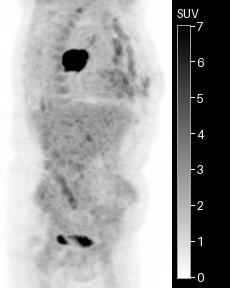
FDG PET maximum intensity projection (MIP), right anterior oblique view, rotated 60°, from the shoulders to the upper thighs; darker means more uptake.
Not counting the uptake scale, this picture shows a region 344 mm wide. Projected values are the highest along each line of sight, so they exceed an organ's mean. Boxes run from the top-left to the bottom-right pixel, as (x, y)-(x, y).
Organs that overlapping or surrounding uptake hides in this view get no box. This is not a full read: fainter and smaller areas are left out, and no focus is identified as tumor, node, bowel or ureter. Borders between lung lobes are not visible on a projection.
Liver (30, 99)-(137, 171): around SUV 2.6 as projected. The left kidney is at (69, 112)-(101, 164), SUV up to 4.7 here. The bladder is at (67, 233)-(101, 251), peak above the display maximum of SUV 7.
An area of increased uptake lies in the chest, left of the midline, covering (61, 48)-(90, 73); peak above the display maximum of SUV 7. Focal uptake in the chest, near the midline, at (112, 38)-(123, 57): SUV up to 5.1 here. Focal uptake in the lower neck or upper chest, right of the midline, at (75, 7)-(83, 14): SUV up to 4.4 here. There is a focus of increased uptake in the chest, near the midline (SUV up to 3.7 here), at (127, 59)-(135, 77). There is a focus of increased uptake in the chest, near the midline (SUV up to 3.5 here), at (112, 22)-(122, 38). There is a focus of increased uptake in the chest, near the midline (SUV up to 3.3 here), at (89, 35)-(96, 45).
Further increased uptake at (61, 187)-(74, 203) and (55, 235)-(68, 245) (brightest of these: peak above the display maximum of SUV 7) lies outside the named organs, though on this projection it may overlap them.